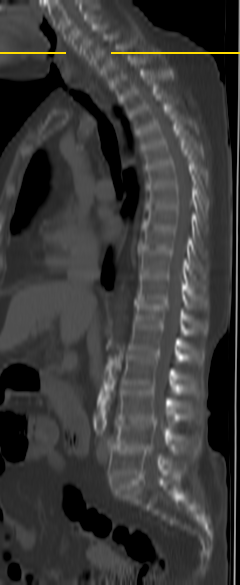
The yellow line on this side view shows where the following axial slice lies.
Level: C5.
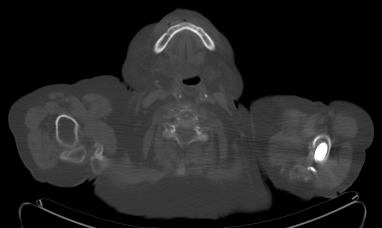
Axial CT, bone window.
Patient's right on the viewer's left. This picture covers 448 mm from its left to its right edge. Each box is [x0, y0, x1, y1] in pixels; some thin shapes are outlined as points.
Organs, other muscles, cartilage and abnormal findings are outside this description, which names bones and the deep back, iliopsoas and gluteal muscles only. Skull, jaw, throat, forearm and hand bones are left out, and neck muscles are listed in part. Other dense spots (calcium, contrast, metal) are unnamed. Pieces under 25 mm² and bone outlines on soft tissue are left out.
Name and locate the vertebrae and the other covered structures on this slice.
| Structure | Location |
|---|---|
| part of C4 | [183, 105, 188, 109] |
| C5 vertebra | [174, 110, 197, 124] |
| part of C6 | [163, 122, 208, 146] |
| right clavicle | [92, 145, 102, 164] |
| left humerus | [312, 133, 330, 163] |
| right humerus | [55, 113, 77, 150] |
| right scapula | [61, 145, 84, 161] |
| left deep back muscles (part) | [187, 144, 208, 167] |
| right deep back muscles (part) | [156, 141, 175, 164] |